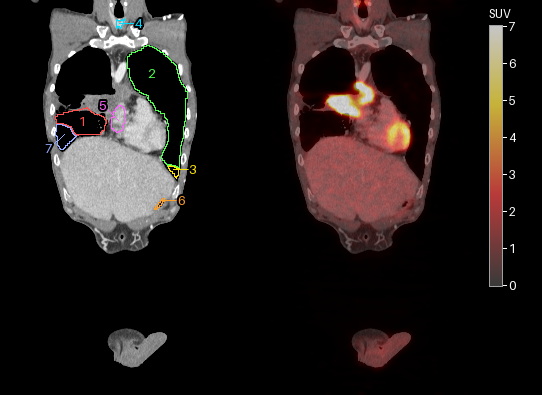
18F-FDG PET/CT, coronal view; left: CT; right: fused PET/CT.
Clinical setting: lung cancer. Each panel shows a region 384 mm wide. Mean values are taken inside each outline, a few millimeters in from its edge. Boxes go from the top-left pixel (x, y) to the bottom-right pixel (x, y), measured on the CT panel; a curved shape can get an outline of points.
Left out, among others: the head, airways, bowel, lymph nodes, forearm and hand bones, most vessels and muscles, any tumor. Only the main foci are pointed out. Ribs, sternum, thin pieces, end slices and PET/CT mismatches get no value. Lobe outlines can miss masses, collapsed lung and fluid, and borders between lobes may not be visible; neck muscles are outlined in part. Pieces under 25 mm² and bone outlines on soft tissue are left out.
The plane lies in the front part of the trunk.
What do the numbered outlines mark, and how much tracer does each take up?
1: right middle lobe, SUVmean 0.4, well below the liver
2: left upper lobe, SUVmean 0.2, well below the liver
3: left lower lobe
4: left thyroid lobe
5: right atrium, SUVmean 1.8, above the liver
6: stomach
7: right lower lobe
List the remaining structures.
Liver: (60, 136) to (171, 222); SUVmean 1.3
Right upper lobe: (55, 47) to (112, 113); SUVmean 0.2, well below the liver
Right thyroid lobe: (110, 13) to (115, 27)
Myocardium: (144, 120) to (167, 149); peak SUV 6.3 in this picture
Left ventricle: (151, 127) to (163, 146); SUVmean 3.4, well above the liver
Right ventricle: (122, 101) to (157, 152); SUVmean 1.5, above the liver
Pulmonary artery: (137, 97) to (147, 102)
Left clavicle: (130, 24) to (139, 36)
Right clavicle: (96, 26) to (106, 38)
Sternum: (102, 35) to (134, 47)
Right ribs: (89, 38) to (102, 46) and (68, 51) to (73, 56) and (54, 64) to (59, 72) and (50, 84) to (53, 90) and (50, 104) to (53, 113) and (51, 127) to (54, 134) and (54, 154) to (58, 164) and (63, 187) to (67, 198)
Left ribs: (135, 36) to (146, 45) and (162, 50) to (167, 55) and (178, 64) to (181, 74) and (186, 86) to (189, 90) and (186, 108) to (189, 117) and (185, 127) to (187, 136) and (181, 153) to (185, 163) and (172, 185) to (178, 197)
There is a focus of increased uptake in the lower neck, near the midline (peak SUV 3.5 in this picture), at (111, 0) to (115, 5).